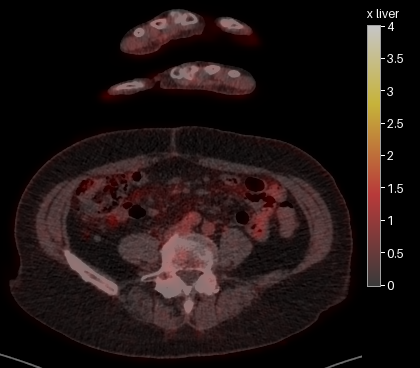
FDG PET/CT, axial view; fused image.
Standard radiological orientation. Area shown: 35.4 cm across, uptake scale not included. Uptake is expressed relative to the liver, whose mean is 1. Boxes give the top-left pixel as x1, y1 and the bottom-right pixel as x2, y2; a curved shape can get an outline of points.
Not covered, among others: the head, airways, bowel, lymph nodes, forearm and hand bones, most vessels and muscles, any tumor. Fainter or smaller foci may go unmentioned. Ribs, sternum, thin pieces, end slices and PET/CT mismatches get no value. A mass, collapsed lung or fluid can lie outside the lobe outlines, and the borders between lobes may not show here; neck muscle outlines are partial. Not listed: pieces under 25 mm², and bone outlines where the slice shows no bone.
Level of the iliac crests.
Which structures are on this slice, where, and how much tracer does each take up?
On this slice:
- Left common iliac artery: x1=202 y1=221 x2=215 y2=234
- Right common iliac artery: x1=182 y1=212 x2=201 y2=224
- Left common iliac vein: x1=182 y1=225 x2=190 y2=231
- Right common iliac vein: x1=165 y1=224 x2=184 y2=238
- Left deep back muscles: x1=194 y1=289 x2=251 y2=328; mean uptake 0.3 times the liver's
- Right deep back muscles: x1=125 y1=290 x2=181 y2=328; mean uptake 0.2 times the liver's
- Left psoas: x1=220 y1=229 x2=248 y2=264; mean uptake 0.2 times the liver's
- Right psoas: x1=120 y1=235 x2=158 y2=264; mean uptake 0.2 times the liver's
- Right ilium: outline 63,250 68,250 94,272 113,282 118,292 108,294 85,280 71,268; mean uptake 0.4 times the liver's
- Vertebrae (parts of two levels): x1=142 y1=238 x2=218 y2=294 and x1=163 y1=284 x2=181 y2=297 and x1=196 y1=284 x2=210 y2=294 and x1=185 y1=299 x2=191 y2=311; mean uptake 0.5 times the liver's